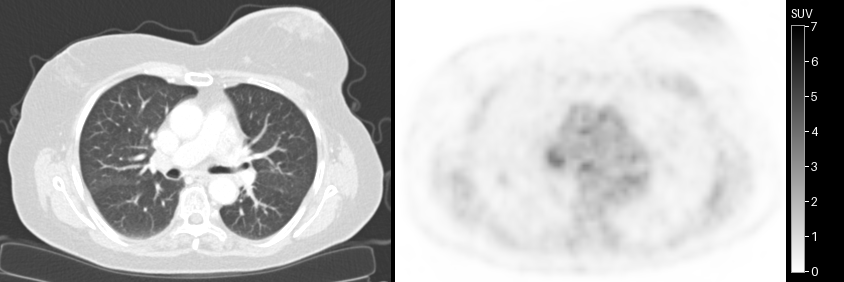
FDG PET/CT, transverse slice (lung window); CT on the left, PET in inverted gray scale on the right.
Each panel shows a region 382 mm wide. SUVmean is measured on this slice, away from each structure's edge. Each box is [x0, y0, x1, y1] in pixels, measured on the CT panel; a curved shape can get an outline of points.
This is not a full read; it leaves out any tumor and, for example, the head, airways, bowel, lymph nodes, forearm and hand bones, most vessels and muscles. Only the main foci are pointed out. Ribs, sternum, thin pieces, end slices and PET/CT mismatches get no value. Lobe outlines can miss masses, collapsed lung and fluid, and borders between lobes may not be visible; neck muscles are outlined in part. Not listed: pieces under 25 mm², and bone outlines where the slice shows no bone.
Chest.
| Structure | Location | Uptake |
|---|---|---|
| left lower lobe | [219, 182, 303, 239] | SUVmean 0.5 |
| right lower lobe | [90, 176, 184, 239] | SUVmean 0.5 |
| left upper lobe | [225, 83, 317, 198] | SUVmean 0.5 |
| right upper lobe | [79, 74, 196, 192] | SUVmean 0.5 |
| aorta | [170, 102, 203, 135] and [208, 177, 236, 204] | SUVmean 1.9 |
| pulmonary artery | outline 219,106 226,116 227,147 238,157 235,170 241,174 252,173 250,182 245,182 233,168 222,165 212,153 189,165 161,161 185,140 195,136 211,109 | SUVmean 1.9 |
| left deep back muscles | [201, 234, 226, 250] | SUVmean 1.2 |
| right deep back muscles | [165, 234, 190, 249] | SUVmean 1.3 |
| left scapula | [294, 185, 336, 235] | - |
| right scapula | [53, 177, 93, 227] | - |
| sternum | [186, 73, 212, 85] | - |
| vertebrae (parts of two levels) | [170, 186, 226, 239] and [193, 239, 198, 249] | SUVmean 1.4 |
| right ribs | [76, 91, 99, 139] and [73, 166, 83, 199] and [90, 210, 127, 245] | - |
| left ribs | [259, 81, 283, 93] and [307, 111, 320, 138] and [314, 163, 323, 193] and [259, 210, 303, 245] and [213, 212, 216, 220] | - |